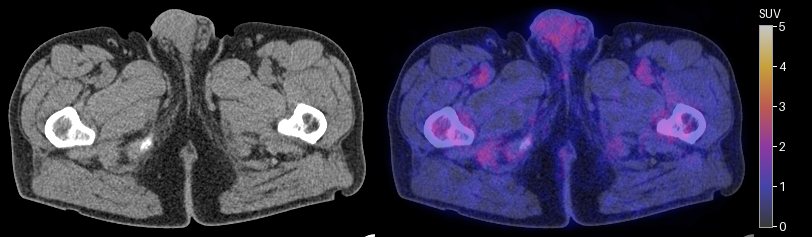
18F-FDG PET/CT, transverse slice; CT on the left, PET fused with CT on the right.
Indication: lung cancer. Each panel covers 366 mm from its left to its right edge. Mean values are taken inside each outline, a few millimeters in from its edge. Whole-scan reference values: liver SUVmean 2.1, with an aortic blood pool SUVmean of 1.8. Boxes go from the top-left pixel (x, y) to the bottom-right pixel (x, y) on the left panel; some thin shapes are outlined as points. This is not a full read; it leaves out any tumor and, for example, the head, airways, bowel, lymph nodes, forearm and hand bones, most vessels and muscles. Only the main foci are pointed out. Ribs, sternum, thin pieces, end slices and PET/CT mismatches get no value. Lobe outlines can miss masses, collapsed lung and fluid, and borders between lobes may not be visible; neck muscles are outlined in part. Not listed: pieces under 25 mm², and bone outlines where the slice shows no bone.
Level of the upper thighs, below the pelvic bones.
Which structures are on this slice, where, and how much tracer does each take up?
The left gluteus maximus is at (223, 155) to (343, 211), SUVmean 0.8. Right gluteus maximus, (37, 159) to (157, 214), SUVmean 0.7. The right ischium is at (140, 138) to (150, 149). Left femur (278, 103) to (326, 143): SUVmean 1.4. Right femur, (44, 107) to (94, 147), SUVmean 1.5.